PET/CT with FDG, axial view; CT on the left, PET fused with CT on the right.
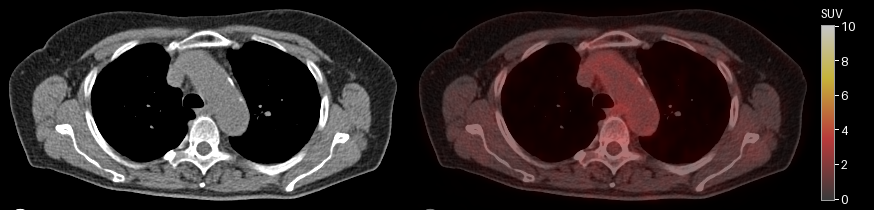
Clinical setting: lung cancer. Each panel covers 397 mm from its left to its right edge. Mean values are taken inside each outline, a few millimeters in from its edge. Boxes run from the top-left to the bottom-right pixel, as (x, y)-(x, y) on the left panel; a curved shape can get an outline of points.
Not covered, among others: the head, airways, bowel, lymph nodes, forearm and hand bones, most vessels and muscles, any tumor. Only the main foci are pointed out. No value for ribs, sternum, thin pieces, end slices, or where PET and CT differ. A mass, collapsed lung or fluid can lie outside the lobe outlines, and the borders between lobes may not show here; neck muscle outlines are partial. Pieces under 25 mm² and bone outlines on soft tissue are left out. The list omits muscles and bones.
Chest.
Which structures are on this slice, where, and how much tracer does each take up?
| Structure | Location | Uptake |
|---|---|---|
| left lower lobe | (230, 136)-(292, 163) | SUVmean about 0.7 |
| left upper lobe | (228, 42)-(319, 154) | SUVmean about 0.6 |
| right upper lobe | (91, 44)-(193, 160) | SUVmean about 0.5 |
| aorta | (191, 56)-(249, 135) | SUVmean about 1.8 |